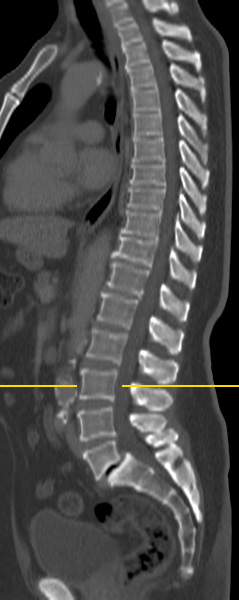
Sagittal CT along the spine; the yellow line, broken over the vertebra, marks the level of the next picture.
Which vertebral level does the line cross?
The line crosses the L3 vertebral body.
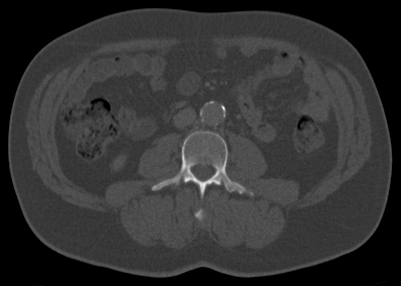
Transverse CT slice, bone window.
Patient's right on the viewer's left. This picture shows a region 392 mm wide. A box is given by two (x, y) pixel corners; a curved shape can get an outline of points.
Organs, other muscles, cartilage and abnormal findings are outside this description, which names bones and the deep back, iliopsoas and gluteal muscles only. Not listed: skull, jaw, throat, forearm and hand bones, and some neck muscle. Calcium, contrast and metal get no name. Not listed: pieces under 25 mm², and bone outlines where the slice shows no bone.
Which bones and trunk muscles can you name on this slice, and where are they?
Part of L2: (194, 212)-(200, 217). The L3 vertebra is at outline (193, 132) (213, 132) (224, 139) (227, 149) (224, 172) (246, 191) (241, 194) (236, 189) (228, 191) (222, 181) (207, 184) (201, 197) (199, 185) (184, 181) (183, 177) (177, 183) (165, 184) (155, 191) (151, 189) (181, 171) (182, 144). Left deep back muscles: (209, 191)-(280, 244). The right deep back muscles are at (124, 190)-(195, 244). Left psoas: (230, 136)-(265, 179). Right psoas: (140, 134)-(177, 178).